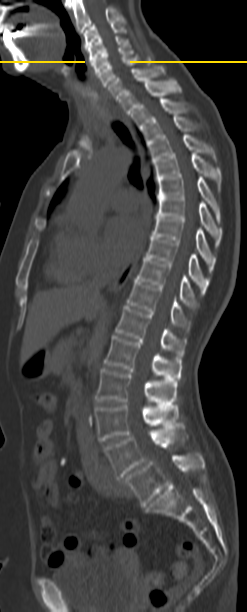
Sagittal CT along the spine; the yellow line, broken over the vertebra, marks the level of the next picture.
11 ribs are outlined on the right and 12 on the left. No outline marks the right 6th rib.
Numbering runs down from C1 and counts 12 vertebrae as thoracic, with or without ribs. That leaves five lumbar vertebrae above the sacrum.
Level: C5.
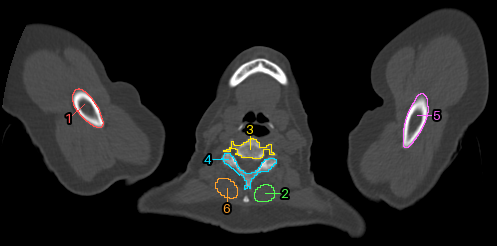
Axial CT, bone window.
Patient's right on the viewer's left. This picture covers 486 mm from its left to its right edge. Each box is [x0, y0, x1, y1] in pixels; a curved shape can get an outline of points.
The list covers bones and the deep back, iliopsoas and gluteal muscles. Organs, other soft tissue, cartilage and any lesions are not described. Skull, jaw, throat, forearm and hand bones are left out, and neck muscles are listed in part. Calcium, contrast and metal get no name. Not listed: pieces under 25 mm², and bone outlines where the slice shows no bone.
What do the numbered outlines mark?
1: right humerus
2: left paraspinal muscles (part)
3: C5
4: C6
5: left humerus
6: right paraspinal muscles (part)